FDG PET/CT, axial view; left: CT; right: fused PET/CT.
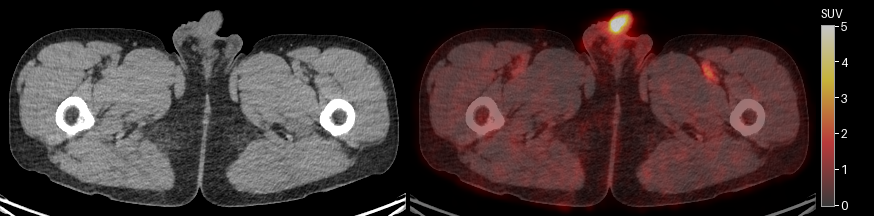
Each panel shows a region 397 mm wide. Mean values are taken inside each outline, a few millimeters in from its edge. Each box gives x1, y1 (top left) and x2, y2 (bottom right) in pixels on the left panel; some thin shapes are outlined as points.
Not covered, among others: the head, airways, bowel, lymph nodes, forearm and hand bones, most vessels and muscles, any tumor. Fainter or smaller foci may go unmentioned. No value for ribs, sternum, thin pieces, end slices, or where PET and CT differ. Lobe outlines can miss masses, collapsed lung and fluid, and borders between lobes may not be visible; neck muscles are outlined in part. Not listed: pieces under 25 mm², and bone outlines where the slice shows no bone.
Upper thighs.
[{"structure": "left gluteus maximus", "location": "x1=232 y1=140 x2=347 y2=189", "uptake": "SUVmean 0.6"}, {"structure": "right gluteus maximus", "location": "x1=57 y1=143 x2=169 y2=186", "uptake": "SUVmean 0.6"}, {"structure": "left femur", "location": "x1=320 y1=99 x2=354 y2=135", "uptake": "SUVmean 0.7"}, {"structure": "right femur", "location": "x1=55 y1=96 x2=94 y2=135", "uptake": "SUVmean 0.8"}]
There is a focus of increased uptake in the region below the hip bones, near the midline (peak above SUV 5, the top of the scale), at x1=201 y1=17 x2=215 y2=31.